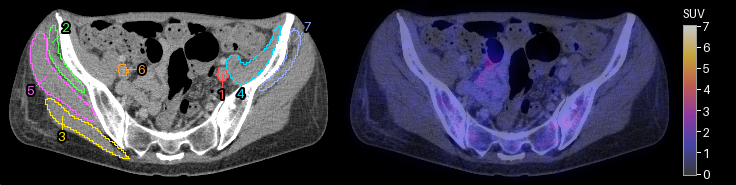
FDG PET/CT, axial view; CT on the left, PET fused with CT on the right.
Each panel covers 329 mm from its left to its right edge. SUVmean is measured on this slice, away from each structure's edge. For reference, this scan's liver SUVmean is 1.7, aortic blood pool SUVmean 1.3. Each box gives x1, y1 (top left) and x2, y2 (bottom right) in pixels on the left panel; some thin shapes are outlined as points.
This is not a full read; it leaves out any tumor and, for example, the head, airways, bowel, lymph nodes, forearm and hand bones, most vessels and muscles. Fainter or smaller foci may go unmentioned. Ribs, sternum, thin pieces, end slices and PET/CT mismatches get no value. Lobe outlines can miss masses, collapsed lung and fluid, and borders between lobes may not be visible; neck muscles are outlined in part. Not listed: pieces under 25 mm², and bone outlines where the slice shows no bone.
Pelvis.
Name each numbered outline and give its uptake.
1: left iliac vein
2: right gluteus minimus, SUVmean 0.7
3: right gluteus maximus, SUVmean 0.5
4: left iliopsoas, SUVmean 0.6
5: right gluteus medius, SUVmean 0.7
6: right iliac vein
7: left gluteus minimus, SUVmean 0.7
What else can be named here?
Left iliac artery: x1=219 y1=58 x2=226 y2=63
Right iliac artery: x1=118 y1=55 x2=125 y2=61
Left deep back muscles: x1=187 y1=156 x2=195 y2=160
Right deep back muscles: x1=142 y1=153 x2=157 y2=161
Left gluteus maximus: outline 286,107 289,115 282,126 226,154 244,131; SUVmean 0.5
Left gluteus medius: outline 304,38 312,47 311,69 305,81 283,103 247,126 247,118 259,98 292,69; SUVmean 0.7
Right iliopsoas: x1=72 y1=36 x2=118 y2=81; SUVmean 0.6
Left ilium: outline 287,15 294,18 282,63 255,88 237,134 218,149 221,135 216,116 219,108 233,91 254,79 269,63; SUVmean 1.6
Right ilium: outline 56,15 60,16 68,31 81,66 108,88 123,110 121,144 107,134 90,100 89,90 65,63; SUVmean 1.4
Sacrum: x1=124 y1=104 x2=220 y2=160; SUVmean 1.4